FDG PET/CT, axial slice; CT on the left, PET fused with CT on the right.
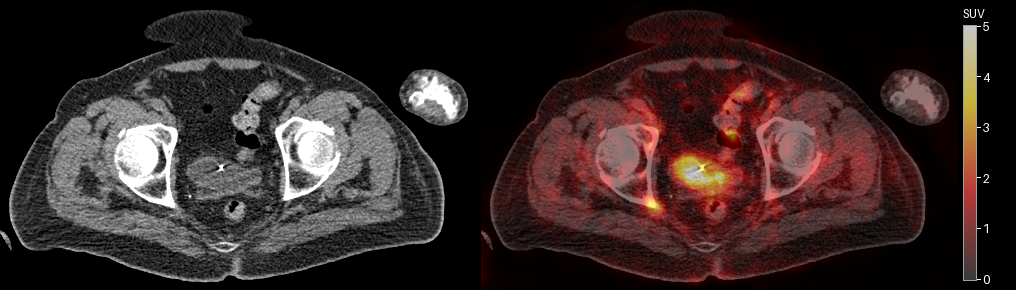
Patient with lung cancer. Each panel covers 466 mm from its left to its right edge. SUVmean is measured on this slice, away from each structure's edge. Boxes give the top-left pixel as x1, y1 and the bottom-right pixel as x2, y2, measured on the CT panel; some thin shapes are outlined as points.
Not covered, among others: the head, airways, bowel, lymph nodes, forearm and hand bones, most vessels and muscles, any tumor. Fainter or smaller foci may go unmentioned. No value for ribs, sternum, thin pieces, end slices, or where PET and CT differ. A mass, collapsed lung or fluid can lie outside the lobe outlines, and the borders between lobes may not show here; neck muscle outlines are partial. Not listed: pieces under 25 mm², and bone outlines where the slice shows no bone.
The slice passes through the pelvis.
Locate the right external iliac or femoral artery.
At x1=150 y1=98 x2=164 y2=109.
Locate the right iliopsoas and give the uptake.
At x1=105 y1=100 x2=160 y2=123; SUVmean 0.9.
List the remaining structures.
Left gluteus medius: x1=347 y1=132 x2=392 y2=200; SUVmean 1.0
Left iliopsoas: x1=298 y1=93 x2=347 y2=119; SUVmean 0.7
Left femur: x1=296 y1=130 x2=333 y2=167; SUVmean 0.6
Left gluteus maximus: x1=259 y1=198 x2=397 y2=252; SUVmean 0.4
Left external iliac or femoral artery: x1=290 y1=96 x2=300 y2=108
Right femur: x1=113 y1=134 x2=158 y2=179; SUVmean 0.6
Left external iliac or femoral vein: x1=279 y1=107 x2=290 y2=122
Urinary bladder: x1=186 y1=154 x2=260 y2=188; peak above SUV 5, the top of the scale
Right hip bone around the acetabulum: x1=122 y1=123 x2=177 y2=206; SUVmean 1.0
Coccyx or lowest sacrum: x1=216 y1=243 x2=237 y2=251
Right gluteus minimus: x1=87 y1=155 x2=120 y2=191
Right gluteus medius: x1=51 y1=147 x2=93 y2=205; SUVmean 0.8
Right gluteus maximus: x1=61 y1=203 x2=198 y2=256; SUVmean 0.5
Left gluteus minimus: outline 359,123 367,129 363,159 357,171 343,185 332,188 330,184 355,142 355,129; SUVmean 0.9
Left ilium and acetabulum: x1=275 y1=116 x2=338 y2=200; SUVmean 0.8
Right external iliac or femoral vein: x1=162 y1=110 x2=175 y2=123
On PET there is increased uptake at x1=202 y1=163 x2=229 y2=182 and x1=232 y1=175 x2=241 y2=182, in or next to the urinary bladder (brightest of these: peak above SUV 5, the top of the scale).